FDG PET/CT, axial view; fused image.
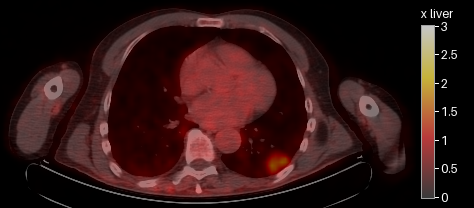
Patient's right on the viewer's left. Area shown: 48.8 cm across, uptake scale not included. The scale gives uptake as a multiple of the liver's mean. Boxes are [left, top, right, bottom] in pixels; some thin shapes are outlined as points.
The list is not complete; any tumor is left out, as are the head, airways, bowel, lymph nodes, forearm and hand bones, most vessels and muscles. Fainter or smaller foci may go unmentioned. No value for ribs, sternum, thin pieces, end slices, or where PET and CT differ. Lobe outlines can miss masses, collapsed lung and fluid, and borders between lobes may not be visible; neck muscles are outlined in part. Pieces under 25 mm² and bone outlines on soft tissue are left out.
Thoracic level.
Anatomy and uptake:
Lower lobe of the left lung: [222, 121, 301, 176]; about 0.4 x liver
Lower lobe of the right lung: [109, 106, 191, 176]; about 0.4 x liver
Middle lobe of the right lung: [109, 57, 182, 121]; about 0.3 x liver
Upper lobe of the left lung: outline 222,30 256,31 268,36 287,53 301,85 306,112 306,126 301,138 269,128 258,121 270,110 278,97 278,80 266,62 242,44 226,39; about 0.2 x liver
Upper lobe of the right lung: [124, 26, 218, 64]; about 0.2 x liver
Heart muscle: [236, 67, 275, 110]
Left atrium: [192, 89, 250, 122]; about 0.8 x liver
Right atrium: [179, 53, 199, 93]; about 0.7 x liver
Left ventricle: [236, 77, 264, 103]
Right ventricle: [220, 45, 253, 73]; about 0.7 x liver
Aorta: [196, 58, 225, 85] and [215, 127, 241, 153]; about 0.7 x liver
Left paraspinal muscles: [203, 177, 242, 190]; about 0.4 x liver
Right paraspinal muscles: [164, 177, 194, 190]
Left humerus: [360, 96, 378, 116]; about 0.2 x liver
Right humerus: [44, 77, 62, 99]; about 0.2 x liver
Sternum: [197, 18, 222, 26]
Vertebrae (parts of two levels): [186, 130, 213, 162] and [173, 168, 216, 184] and [196, 185, 200, 192]; about 0.7 x liver
Right ribs: [122, 34, 145, 61] and [104, 92, 110, 111] and [101, 123, 107, 135] and [102, 141, 110, 154] and [110, 163, 120, 176] and [137, 180, 157, 186]
Left ribs: [261, 29, 279, 43] and [297, 69, 304, 86] and [305, 99, 311, 112] and [307, 119, 314, 131] and [300, 139, 306, 151] and [274, 165, 293, 182]
Focal uptake in the left lung field, in or next to the lower lobe of the left lung, at [269, 158, 286, 170]: up to 1.7 x liver.